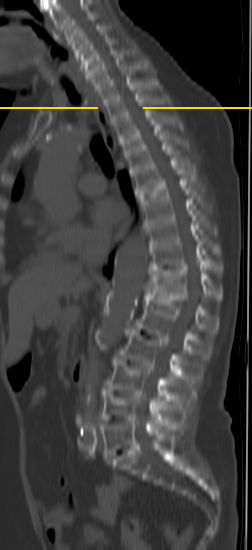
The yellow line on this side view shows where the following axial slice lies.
Level: T2.
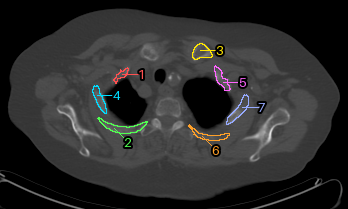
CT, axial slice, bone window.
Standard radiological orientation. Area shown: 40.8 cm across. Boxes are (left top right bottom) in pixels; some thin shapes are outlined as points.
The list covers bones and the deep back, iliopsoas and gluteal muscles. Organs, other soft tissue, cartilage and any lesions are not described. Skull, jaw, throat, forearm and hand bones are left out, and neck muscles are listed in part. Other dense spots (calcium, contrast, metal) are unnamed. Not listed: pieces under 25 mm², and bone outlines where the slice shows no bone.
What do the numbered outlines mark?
1: right rib
2: right rib
3: left clavicle
4: right rib
5: left rib
6: left rib
7: left rib
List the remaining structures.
T2 vertebra: (156 97 180 117) and (166 124 181 135)
Part of T3: (141 119 160 134) and (182 130 192 138) and (173 121 181 126)
Right clavicle: (139 44 159 59)
Left scapula: outline 278,108 289,114 288,121 272,129 271,141 257,159 251,160 250,157 259,143 256,140 245,141 245,138 253,136 261,123
Right scapula: outline 61,104 71,105 79,124 100,137 83,137 83,145 88,150 88,155 80,152 81,144 72,129 70,119 58,112 57,107
Left deep back muscles: (170 133 193 153)
Right deep back muscles: (137 132 161 152)